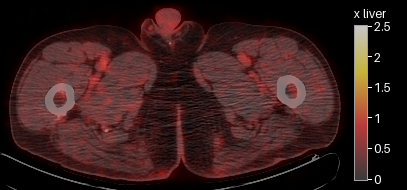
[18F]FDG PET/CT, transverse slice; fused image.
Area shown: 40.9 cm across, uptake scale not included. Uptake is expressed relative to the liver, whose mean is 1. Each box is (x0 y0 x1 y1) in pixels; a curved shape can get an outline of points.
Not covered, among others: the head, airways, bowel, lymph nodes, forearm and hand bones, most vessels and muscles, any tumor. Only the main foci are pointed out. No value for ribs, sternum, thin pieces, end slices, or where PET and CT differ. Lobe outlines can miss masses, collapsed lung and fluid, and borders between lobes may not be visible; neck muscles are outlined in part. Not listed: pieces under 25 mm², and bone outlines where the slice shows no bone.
Level of the upper thighs, below the pelvic bones.
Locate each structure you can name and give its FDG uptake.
[{"structure": "left gluteus maximus", "location": "(225 117 296 161)", "uptake": "mean uptake 0.3 times the liver's"}, {"structure": "right gluteus maximus", "location": "(56 124 142 169)", "uptake": "mean uptake 0.3 times the liver's"}, {"structure": "left femur", "location": "(277 75 305 107)", "uptake": "mean uptake 0.3 times the liver's"}, {"structure": "right femur", "location": "(45 83 74 116)", "uptake": "mean uptake 0.3 times the liver's"}]